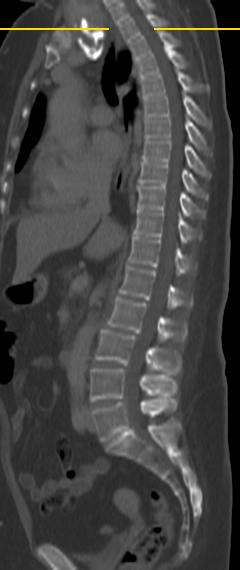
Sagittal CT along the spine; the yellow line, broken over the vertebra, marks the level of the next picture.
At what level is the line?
The line crosses the T2 vertebral body.
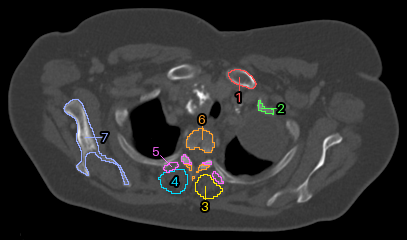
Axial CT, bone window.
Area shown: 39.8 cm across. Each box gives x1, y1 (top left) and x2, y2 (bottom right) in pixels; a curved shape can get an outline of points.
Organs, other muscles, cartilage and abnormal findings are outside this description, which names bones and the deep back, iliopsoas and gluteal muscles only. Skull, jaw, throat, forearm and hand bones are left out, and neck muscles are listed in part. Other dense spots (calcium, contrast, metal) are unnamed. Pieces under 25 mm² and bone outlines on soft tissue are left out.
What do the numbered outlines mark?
1: left clavicle
2: left 1st rib
3: left deep back muscles
4: right deep back muscles
5: T3 vertebra
6: T2 vertebra
7: right scapula
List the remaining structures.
Left 2nd rib: x1=286 y1=122 x2=297 y2=139
Left 3rd rib: x1=215 y1=164 x2=254 y2=184 and x1=268 y1=146 x2=296 y2=176
Right 1st rib: x1=140 y1=89 x2=159 y2=101
Right 2nd rib: x1=115 y1=109 x2=127 y2=125
Right 3rd rib: outline 118,134 122,135 127,144 138,154 148,159 162,160 179,152 178,157 175,161 162,166 137,161 121,147
Right clavicle: x1=165 y1=65 x2=194 y2=79
Left scapula: outline 332,133 338,133 342,138 326,151 323,164 310,176 308,188 311,196 298,201 296,193 286,192 267,205 267,200 276,192 296,187 305,179 319,159 324,138